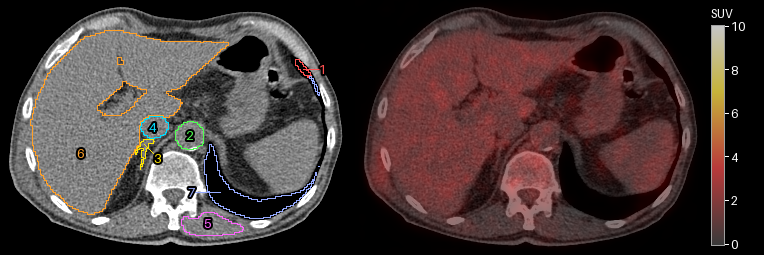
FDG PET/CT, axial view; left: CT; right: fused PET/CT.
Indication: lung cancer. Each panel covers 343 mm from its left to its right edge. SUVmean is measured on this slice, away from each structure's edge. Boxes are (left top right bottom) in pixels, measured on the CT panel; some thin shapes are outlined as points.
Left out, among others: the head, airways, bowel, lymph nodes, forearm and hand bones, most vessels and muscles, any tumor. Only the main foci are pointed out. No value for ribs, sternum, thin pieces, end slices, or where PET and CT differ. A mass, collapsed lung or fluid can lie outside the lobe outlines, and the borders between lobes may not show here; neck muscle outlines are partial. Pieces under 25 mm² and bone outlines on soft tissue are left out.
Level of the lung bases and upper abdomen.
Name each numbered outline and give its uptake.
1: left upper lobe
2: aorta, SUVmean about 1.4
3: right adrenal gland
4: inferior vena cava, SUVmean about 1.3
5: left deep back muscles, SUVmean about 0.5
6: liver, SUVmean about 1.7
7: left lower lobe, SUVmean about 0.1
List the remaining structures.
Spleen: (246 121 319 192); SUVmean about 1.3
Stomach: (209 33 271 134); SUVmean about 1.0
Portal and splenic vein: (106 93 134 114)
Right deep back muscles: (114 209 166 231); SUVmean about 0.6
Vertebrae (parts of two levels): (146 152 202 215) and (158 206 189 228); SUVmean about 1.9
Right ribs: (46 46 65 66) and (23 98 31 117) and (26 147 34 169) and (50 195 71 212) and (92 217 109 224)
Left ribs: (320 84 328 105) and (327 127 334 148) and (298 186 316 206) and (250 219 270 226)